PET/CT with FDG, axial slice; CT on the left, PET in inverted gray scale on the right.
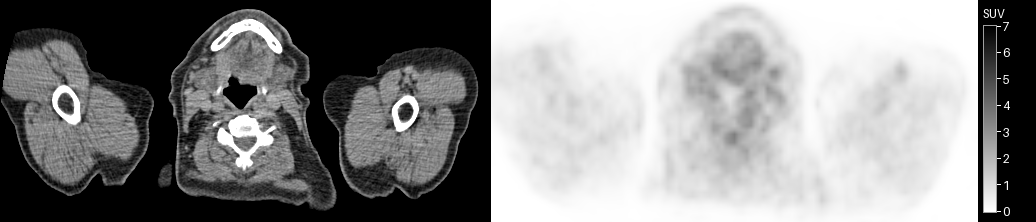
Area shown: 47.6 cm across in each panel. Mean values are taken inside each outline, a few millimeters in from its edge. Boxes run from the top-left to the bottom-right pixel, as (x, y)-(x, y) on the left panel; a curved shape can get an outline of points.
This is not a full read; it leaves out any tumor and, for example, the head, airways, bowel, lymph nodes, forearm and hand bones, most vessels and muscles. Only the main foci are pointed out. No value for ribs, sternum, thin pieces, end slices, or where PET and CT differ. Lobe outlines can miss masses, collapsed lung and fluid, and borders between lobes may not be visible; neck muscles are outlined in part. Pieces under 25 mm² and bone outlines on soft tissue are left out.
Level of the middle cervical spine.
| Structure | Location | Uptake |
|---|---|---|
| left humerus | (392, 95)-(418, 131) | SUVmean about 0.8 |
| right humerus | (52, 85)-(80, 124) | SUVmean about 1.0 |
| cervical vertebrae (parts of two levels) | (231, 115)-(254, 126) and outline (229, 123) (237, 132) (251, 131) (255, 123) (260, 132) (274, 126) (268, 132) (273, 138) (271, 142) (258, 145) (248, 157) (250, 165) (245, 168) (238, 165) (240, 154) (234, 147) (218, 140) (218, 129) (222, 127) (241, 152) (251, 150) (257, 142) (257, 135) (235, 136) | SUVmean about 1.8 |